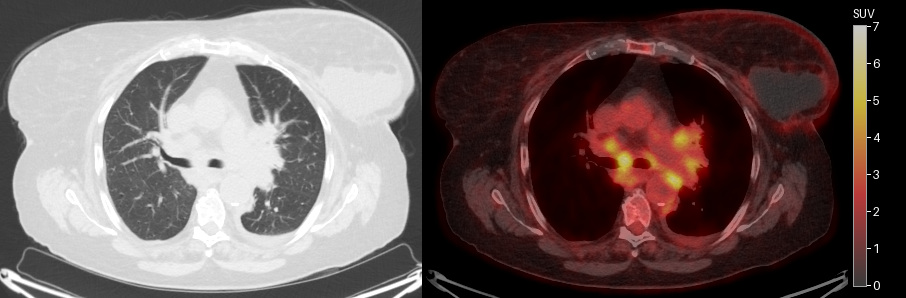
PET/CT with FDG, axial slice (lung window); left: CT; right: fused PET/CT.
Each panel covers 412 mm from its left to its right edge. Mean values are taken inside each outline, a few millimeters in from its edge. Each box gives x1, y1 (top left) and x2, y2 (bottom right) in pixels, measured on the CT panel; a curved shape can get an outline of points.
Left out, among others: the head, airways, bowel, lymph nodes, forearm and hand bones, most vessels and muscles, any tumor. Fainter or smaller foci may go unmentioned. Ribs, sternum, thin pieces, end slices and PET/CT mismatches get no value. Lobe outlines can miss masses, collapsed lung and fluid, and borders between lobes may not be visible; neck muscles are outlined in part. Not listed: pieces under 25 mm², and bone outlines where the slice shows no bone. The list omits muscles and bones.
The slice passes through the chest.
| Structure | Location | Uptake |
|---|---|---|
| left lower lobe | x1=239 y1=187 x2=315 y2=241 | SUVmean 0.7 |
| right lower lobe | x1=107 y1=171 x2=197 y2=240 | SUVmean 0.5 |
| left upper lobe | x1=236 y1=65 x2=325 y2=197 | SUVmean 0.5 |
| right upper lobe | x1=102 y1=56 x2=208 y2=181 | SUVmean 0.5 |
| aorta | x1=193 y1=96 x2=225 y2=129 and x1=219 y1=173 x2=251 y2=204 | SUVmean 2.3 outside the focus |
| pulmonary artery | x1=222 y1=119 x2=259 y2=175 | SUVmean 2.2 |
A focus of increased uptake lies in the chest, near the midline, at x1=190 y1=152 x2=205 y2=174; peak SUV 6.0 in this picture. A focus of increased uptake lies at the edge of the aorta, at x1=241 y1=174 x2=255 y2=187; peak SUV 6.0 in this picture. There is a focus of increased uptake in the chest, left of the midline, next to the pulmonary artery (peak SUV 4.9 in this picture), at x1=249 y1=133 x2=261 y2=144. A focus of increased uptake lies in the chest, right of the midline, at x1=180 y1=141 x2=189 y2=152; peak SUV 4.8 in this picture. A focus of increased uptake lies in the chest, left of the midline, next to the pulmonary artery, at x1=263 y1=160 x2=269 y2=169; peak SUV 4.5 in this picture.